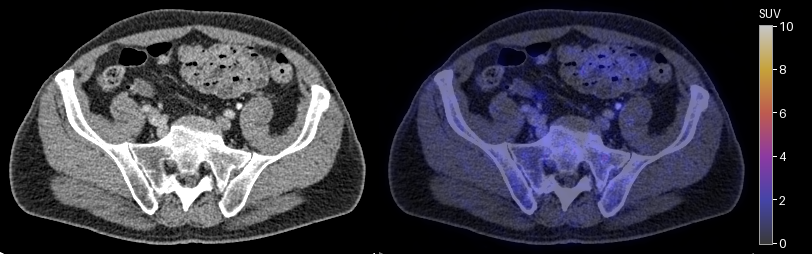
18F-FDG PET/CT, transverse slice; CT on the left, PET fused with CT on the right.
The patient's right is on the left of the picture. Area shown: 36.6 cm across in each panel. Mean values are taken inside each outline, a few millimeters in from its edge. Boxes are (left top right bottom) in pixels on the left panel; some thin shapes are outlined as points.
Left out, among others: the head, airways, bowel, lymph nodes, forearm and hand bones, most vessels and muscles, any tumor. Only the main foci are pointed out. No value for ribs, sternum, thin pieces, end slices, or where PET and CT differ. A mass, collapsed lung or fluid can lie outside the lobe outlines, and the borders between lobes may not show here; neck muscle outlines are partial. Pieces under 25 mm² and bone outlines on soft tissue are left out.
Pelvic level.
Left iliac artery at (224 110 234 118). Right iliac artery at (143 104 149 111). Left iliac vein at (216 116 231 131). Right iliac vein: (147 109 160 125). Left deep back muscles, (192 196 218 225), SUVmean about 0.8. The right deep back muscles are at (158 196 180 225), SUVmean about 0.5. Left gluteus maximus (241 195 300 222): SUVmean about 0.4. The right gluteus maximus is at (49 176 140 226), SUVmean about 0.4. The left gluteus medius is at outline 330,115 339,119 340,134 325,174 305,185 256,197 253,190 259,178 283,159 308,150 320,137, SUVmean about 0.6. Right gluteus medius, (39 115 122 189), SUVmean about 0.7. The right gluteus minimus is at outline 55,92 60,96 66,118 72,128 92,146 76,142 62,131 53,98. Left iliopsoas (239 92 309 151): SUVmean about 0.7. Right iliopsoas (78 93 143 142): SUVmean about 0.7. The left ilium is at outline 313,84 328,90 329,98 311,140 302,148 267,163 252,183 242,208 227,217 219,208 219,201 230,181 250,162 253,153 275,155 294,143 304,131, SUVmean about 1.4. Right ilium, outline 70,69 74,73 72,88 88,125 112,144 128,143 129,154 157,203 151,214 136,202 115,159 79,134 70,123 55,78 59,72, SUVmean about 1.4. The sacrum is at (129 124 251 211), SUVmean about 1.5.